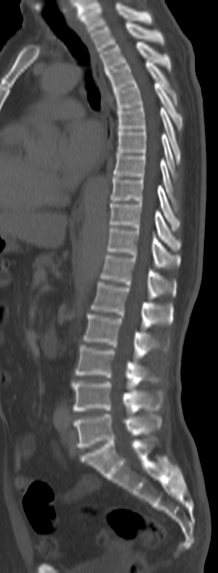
CT, side view through the middle of the spine, bone window.
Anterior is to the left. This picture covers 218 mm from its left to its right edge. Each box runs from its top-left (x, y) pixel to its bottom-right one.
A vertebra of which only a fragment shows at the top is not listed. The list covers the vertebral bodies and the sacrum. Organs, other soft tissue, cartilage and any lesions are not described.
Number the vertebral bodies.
C7: (76, 0) to (97, 11) (only partly shown). T1: (82, 9) to (103, 28). T2 at (93, 30) to (111, 47). The T3 vertebra is at (102, 49) to (121, 68). T4: (109, 68) to (131, 89). T5 at (115, 87) to (140, 107). T6: (118, 110) to (145, 128). T7 at (118, 132) to (145, 152). The T8 vertebra is at (115, 156) to (145, 176). T9 at (112, 180) to (142, 200). T10: (111, 204) to (140, 224). The T11 vertebra is at (109, 228) to (137, 251). The T12 vertebra is at (102, 256) to (133, 281). L1: (93, 285) to (127, 312). L2 at (85, 315) to (119, 343). The L3 vertebra is at (78, 347) to (111, 374). The L4 vertebra is at (73, 381) to (110, 410). The L5 vertebra is at (76, 416) to (111, 446). The sacrum and coccyx are at (79, 438) to (193, 548).